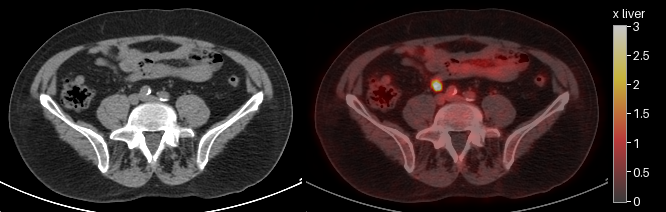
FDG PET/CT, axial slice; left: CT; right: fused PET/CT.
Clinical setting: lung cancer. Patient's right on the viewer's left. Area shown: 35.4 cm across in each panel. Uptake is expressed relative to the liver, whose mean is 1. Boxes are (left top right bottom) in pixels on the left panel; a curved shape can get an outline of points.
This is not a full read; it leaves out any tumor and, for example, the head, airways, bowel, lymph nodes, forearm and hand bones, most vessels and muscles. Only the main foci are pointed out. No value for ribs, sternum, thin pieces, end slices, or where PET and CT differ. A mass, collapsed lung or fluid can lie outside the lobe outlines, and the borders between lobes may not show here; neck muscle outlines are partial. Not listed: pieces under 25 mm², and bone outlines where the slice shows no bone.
Level of the iliac crests.
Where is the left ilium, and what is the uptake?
Outline 260,92 262,98 256,109 231,124 213,140 201,169 197,162 201,139 232,118; mean uptake 0.4 times the liver's.
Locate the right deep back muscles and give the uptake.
At (111 150 149 185); mean uptake 0.3 times the liver's.
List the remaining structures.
Left common iliac artery: (157 91 169 100)
Right common iliac artery: (140 86 150 96)
Right common iliac vein: (128 94 140 104)
Right ilium: outline 41,95 48,96 74,124 101,137 108,154 108,167 105,172 99,168 99,160 91,142 44,106; mean uptake 0.5 times the liver's
Left gluteus medius: outline 251,113 253,118 249,125 217,154 212,155 211,148 215,140; mean uptake 0.3 times the liver's
Left psoas: (176 95 207 125); mean uptake 0.3 times the liver's
Right iliacus: (78 122 93 128)
Right psoas: (97 95 128 127); mean uptake 0.3 times the liver's
Left common iliac vein: (142 96 157 101)
Left deep back muscles: (160 152 194 183); mean uptake 0.3 times the liver's
Vertebra: (110 105 193 161); mean uptake 0.4 times the liver's
Right gluteus medius: outline 45,112 85,138 95,158 88,159 65,140 45,117; mean uptake 0.3 times the liver's
Further areas of uptake in the abdomen or pelvis: (126 81 135 90); peak over 3 x liver, where the scale ends.